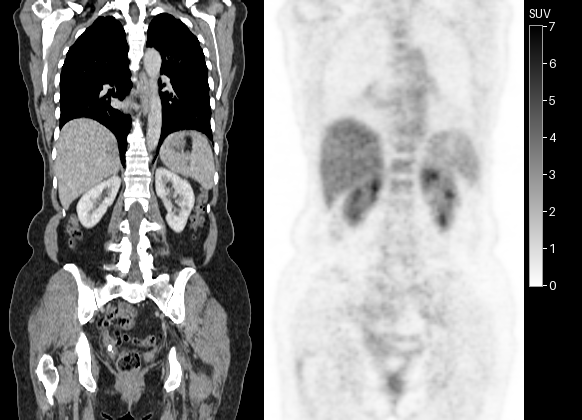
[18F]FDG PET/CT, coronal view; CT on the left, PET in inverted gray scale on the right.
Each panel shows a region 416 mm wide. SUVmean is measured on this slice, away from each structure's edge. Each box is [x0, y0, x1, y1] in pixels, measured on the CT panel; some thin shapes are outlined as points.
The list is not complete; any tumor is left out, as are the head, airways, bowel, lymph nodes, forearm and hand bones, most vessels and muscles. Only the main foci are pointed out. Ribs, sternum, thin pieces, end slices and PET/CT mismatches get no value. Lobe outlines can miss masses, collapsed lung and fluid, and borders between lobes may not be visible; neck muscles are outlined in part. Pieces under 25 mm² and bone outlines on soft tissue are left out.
The plane lies in the middle of the trunk.
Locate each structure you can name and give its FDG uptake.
Anatomy and uptake:
Left kidney: [155, 167, 194, 231]; SUVmean about 3.5, similar to the liver
Right kidney: [76, 174, 120, 228]; SUVmean about 3.7, above the liver
Liver: [55, 118, 120, 209]; SUVmean about 3.2
Left lower lobe: [156, 77, 211, 153]; SUVmean about 0.7, well below the liver
Right lower lobe: outline 127,64 128,78 131,85 124,98 120,100 112,95 117,89 114,83 112,85 103,83 98,94 109,99 109,106 112,109 129,116 130,121 125,137 123,164 115,135 95,119 91,117 74,117 59,128 59,94 71,88 81,88 82,86 96,84; SUVmean about 0.8, well below the liver
Left upper lobe: [146, 13, 207, 81]; SUVmean about 0.6, well below the liver
Right upper lobe: [59, 17, 128, 91]; SUVmean about 0.6, well below the liver
Spleen: [159, 131, 213, 188]; SUVmean about 2.2, below the liver
Stomach: [173, 137, 185, 151]
Aorta: [143, 49, 161, 149]; SUVmean about 2.3, below the liver
Pulmonary artery: [164, 77, 169, 85]
Left gluteus maximus: [196, 300, 228, 387] and [200, 403, 211, 419]; SUVmean about 0.6
Right gluteus maximus: [31, 324, 39, 342]
Left gluteus medius: [186, 276, 208, 333]; SUVmean about 0.6
Right gluteus medius: [33, 268, 77, 355]; SUVmean about 0.6
Left psoas: [151, 191, 160, 220]
Right psoas: [111, 193, 122, 233]; SUVmean about 0.8
Right iliacus: [84, 276, 91, 284]
Left ilium: [165, 268, 194, 321]; SUVmean about 1.2
Left ischium: [165, 347, 181, 391]; SUVmean about 1.1
Right ilium: outline 69,262 70,264 75,264 82,282 93,292 96,308 93,309 89,320 83,323 78,318 78,283 70,272 63,267 64,264; SUVmean about 1.1
Right hip bone: [76, 334, 95, 391]; SUVmean about 1.1
Sacrum: [94, 274, 173, 312]; SUVmean about 1.4
Left clavicle: [186, 0, 197, 6]
Right clavicle: [68, 2, 81, 12]
Right femur: [37, 354, 58, 404]; SUVmean about 0.6
Right humerus: [32, 0, 51, 20]; SUVmean about 0.6
Left scapula: outline 193,4 199,13 213,13 213,33 221,79 219,96 217,96 217,88 220,77 211,28 207,21 199,16 194,16 191,10 and [222, 0, 229, 5]; SUVmean about 0.8
Right scapula: outline 65,7 70,7 72,9 72,16 69,20 60,21 56,26 45,54 46,74 44,93 42,73 45,66 45,58 43,55 42,21 52,12 53,9 64,9; SUVmean about 1.0
Vertebrae (parts of 15 levels): [115, 0, 130, 3] and [135, 0, 138, 3] and [137, 0, 154, 10] and [111, 2, 127, 12] and [123, 11, 133, 27] and [137, 11, 145, 25] and [128, 26, 144, 40] and [128, 41, 143, 53] and [129, 54, 141, 66] and [132, 67, 136, 70] and [127, 124, 142, 138] and [125, 139, 146, 155] and [125, 157, 150, 173] and [123, 178, 150, 196] and [125, 199, 134, 209] and [139, 199, 147, 211] and outline 143,217 149,223 156,223 159,228 155,230 146,230 143,234 142,246 140,246 139,227 and [120, 219, 128, 231] and [107, 236, 130, 258] and [137, 236, 149, 261] and [104, 253, 130, 271] and [139, 255, 152, 273]; SUVmean about 2.2
Right ribs: [100, 2, 110, 12] and [114, 13, 119, 18] and [124, 26, 127, 33] and [76, 28, 84, 36] and [63, 47, 68, 53] and [59, 60, 63, 66] and [55, 73, 58, 85] and [54, 94, 58, 102] and [56, 107, 58, 117] and [54, 127, 58, 140] and [52, 148, 55, 158] and [53, 176, 55, 186] and [62, 210, 64, 215]
Left ribs: [151, 7, 161, 14] and [181, 19, 191, 27] and [144, 24, 147, 31] and [198, 36, 202, 42] and [203, 49, 208, 57] and [206, 62, 210, 68] and [208, 77, 213, 89] and [210, 97, 213, 110] and [211, 118, 213, 130] and [214, 142, 217, 151] and [214, 172, 216, 183] and [207, 204, 209, 211]
On PET there is increased uptake at [162, 172, 172, 181], [176, 216, 180, 222] and [182, 191, 187, 196], in or next to the left kidney (highest among them: peak SUV 5.7 in this picture). Increased uptake in or close to the right kidney lies at [90, 197, 92, 200], [92, 191, 95, 194] and [107, 180, 113, 194]; highest among them: peak SUV 6.1 in this picture.